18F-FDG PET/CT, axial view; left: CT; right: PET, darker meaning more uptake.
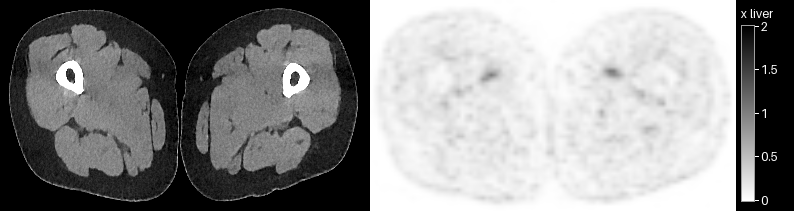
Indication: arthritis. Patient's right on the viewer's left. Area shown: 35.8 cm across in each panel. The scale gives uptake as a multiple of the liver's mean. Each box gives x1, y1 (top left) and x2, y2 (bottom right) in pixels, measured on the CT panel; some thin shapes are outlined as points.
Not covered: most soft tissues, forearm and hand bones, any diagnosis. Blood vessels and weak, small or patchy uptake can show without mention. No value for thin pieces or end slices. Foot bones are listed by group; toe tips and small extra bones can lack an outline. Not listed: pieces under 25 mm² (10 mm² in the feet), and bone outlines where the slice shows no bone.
Thigh level.
Structures:
- Left femur: x1=283 y1=62 x2=310 y2=96; mean uptake 0.1 times the liver's
- Right femur: x1=56 y1=58 x2=83 y2=93; mean uptake 0.1 times the liver's